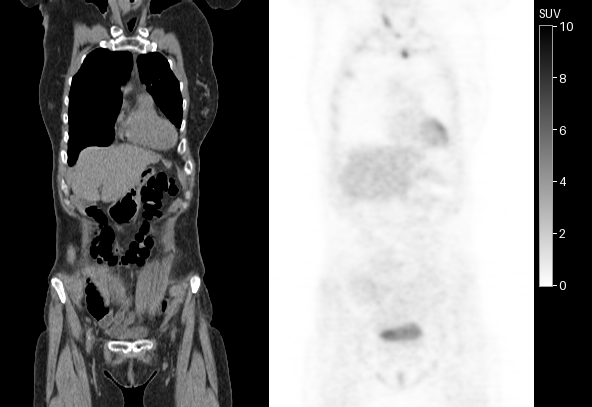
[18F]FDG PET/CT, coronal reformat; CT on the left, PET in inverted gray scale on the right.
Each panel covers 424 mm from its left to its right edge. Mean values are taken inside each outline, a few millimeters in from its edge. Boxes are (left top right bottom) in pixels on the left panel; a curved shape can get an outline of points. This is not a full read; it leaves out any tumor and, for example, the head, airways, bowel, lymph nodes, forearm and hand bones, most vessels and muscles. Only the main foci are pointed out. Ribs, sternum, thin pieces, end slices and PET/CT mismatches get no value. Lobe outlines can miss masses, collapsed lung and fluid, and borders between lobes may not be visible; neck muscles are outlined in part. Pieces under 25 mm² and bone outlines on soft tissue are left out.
The plane lies in the front part of the trunk.
Outlined structures:
Urinary bladder: (115 326 146 338); peak SUV 5.2 in this picture
Gallbladder: (79 199 85 203)
Liver: (68 144 157 202); SUVmean about 1.8
Right lower lobe: (68 156 75 160)
Right middle lobe: (67 96 120 157); SUVmean about 0.2
Left upper lobe: (137 53 182 127); SUVmean about 0.3
Right upper lobe: (69 49 131 104); SUVmean about 0.3
Stomach: outline 149,165 155,169 155,173 139,189 139,205 136,215 124,222 116,222 109,217 107,206 122,197 134,185 143,169; SUVmean about 0.8
Myocardium: (153 116 177 147); peak SUV 4.2 in this picture
Left ventricle: (160 124 172 142)
Right ventricle: (123 96 165 149); SUVmean about 1.1
Aorta: (121 86 124 89)
Left external iliac or femoral artery: (172 328 174 340)
Right external iliac or femoral artery: (86 328 91 352)
Right femoral vein: (92 334 94 342)
Pulmonary artery: (142 94 147 95)
Left iliopsoas: (183 304 186 323)
Right iliopsoas: (67 304 81 338); SUVmean about 0.7
Left pubic bone near the pubic tubercle: (132 339 152 352); SUVmean about 1.3
Left ilium: (191 276 200 292)
Right pubic bone: (107 341 130 353); SUVmean about 1.1
Right ilium: (51 278 64 303); SUVmean about 0.9
Left clavicle: (139 30 147 38)
Right clavicle: (111 26 121 38)
Sternum: (112 36 145 52)
Right ribs: (100 41 103 46) and (81 54 86 61) and (68 77 70 85) and (64 98 67 104) and (64 114 67 123) and (64 131 67 142) and (60 150 65 160) and (62 180 64 187)
Left ribs: (153 43 155 50) and (166 60 172 67) and (179 83 184 91) and (183 101 185 108) and (181 120 185 130) and (178 139 185 151) and (186 161 191 172)
On PET there is increased uptake at (113 330 129 338) and (133 330 147 335), in or next to the urinary bladder (brightest of these: peak SUV 5.2 in this picture).
There is a focus of increased uptake in the chest, left of the midline, next to the sternum and the left upper lobe (peak SUV 4.5 in this picture), at (132 51 138 57). There is a focus of increased uptake in the lower neck or upper chest, right of the midline, next to the right clavicle (peak SUV 3.4 in this picture), at (115 17 119 25).